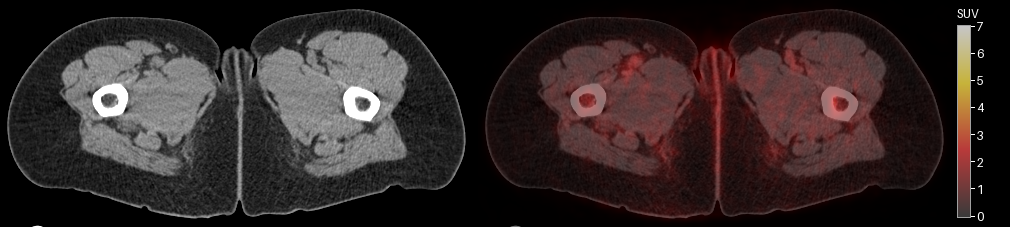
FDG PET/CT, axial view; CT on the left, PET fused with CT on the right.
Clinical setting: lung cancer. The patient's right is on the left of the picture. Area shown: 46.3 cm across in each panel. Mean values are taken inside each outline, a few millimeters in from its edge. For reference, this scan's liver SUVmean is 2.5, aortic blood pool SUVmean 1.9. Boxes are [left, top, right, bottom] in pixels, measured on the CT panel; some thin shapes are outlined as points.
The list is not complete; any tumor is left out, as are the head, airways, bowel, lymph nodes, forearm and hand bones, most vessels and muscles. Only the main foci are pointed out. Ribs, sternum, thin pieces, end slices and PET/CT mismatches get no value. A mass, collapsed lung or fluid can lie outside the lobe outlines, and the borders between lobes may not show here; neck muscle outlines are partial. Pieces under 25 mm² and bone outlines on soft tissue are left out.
Level of the upper thighs, below the pelvic bones.
Left gluteus maximus, [312, 127, 399, 174], SUVmean about 0.7. Right gluteus maximus [83, 126, 176, 174]: SUVmean about 0.6. The left femur is at [343, 86, 379, 120], SUVmean about 1.3. Right femur, [93, 83, 127, 116], SUVmean about 1.1.